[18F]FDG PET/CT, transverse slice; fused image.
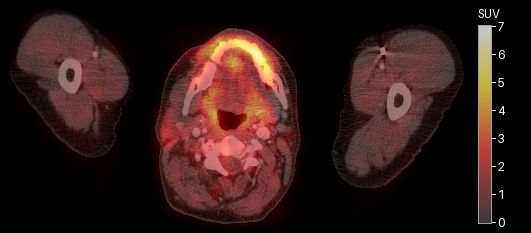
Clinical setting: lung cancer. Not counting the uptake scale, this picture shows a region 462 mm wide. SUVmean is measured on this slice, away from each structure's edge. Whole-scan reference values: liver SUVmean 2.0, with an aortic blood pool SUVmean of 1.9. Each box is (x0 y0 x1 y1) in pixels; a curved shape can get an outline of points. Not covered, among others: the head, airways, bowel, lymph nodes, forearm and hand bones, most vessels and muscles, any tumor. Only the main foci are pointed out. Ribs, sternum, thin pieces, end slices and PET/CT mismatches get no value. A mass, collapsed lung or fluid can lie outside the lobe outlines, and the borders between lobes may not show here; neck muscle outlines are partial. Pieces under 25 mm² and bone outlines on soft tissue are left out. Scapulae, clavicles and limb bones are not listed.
Level of the upper cervical spine.
On this slice:
Cervical vertebra: (204 136 243 174) and (253 141 261 147) and (247 159 258 166)
Increased uptake at the level of the upper neck, over 4 cm in front of the spine, near the midline covers (198 36 275 85) (SUV up to 6.0 here). A focus of increased uptake lies at the level of the upper neck, right of the midline, next to the spine, at (201 86 227 137); SUV up to 4.6 here. A focus of increased uptake lies at the level of the upper neck, left of the midline, in front of the spine, at (239 88 269 129); SUV up to 4.0 here. There is a focus of increased uptake at the level of the upper neck, over 4 cm in front of the spine, right of the midline (SUV up to 3.4 here), at (195 76 201 84).